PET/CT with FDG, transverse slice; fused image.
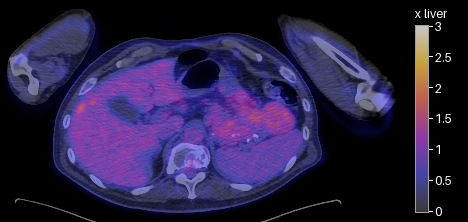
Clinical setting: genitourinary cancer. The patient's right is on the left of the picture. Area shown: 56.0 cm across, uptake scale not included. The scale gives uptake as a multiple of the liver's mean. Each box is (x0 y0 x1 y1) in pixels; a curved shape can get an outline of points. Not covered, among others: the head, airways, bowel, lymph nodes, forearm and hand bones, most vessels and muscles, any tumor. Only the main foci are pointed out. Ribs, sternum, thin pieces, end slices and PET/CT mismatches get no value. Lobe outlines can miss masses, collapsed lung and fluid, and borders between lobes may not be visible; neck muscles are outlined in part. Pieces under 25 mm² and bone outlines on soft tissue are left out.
The slice passes through the abdomen.
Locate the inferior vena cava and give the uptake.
At (159 126 174 139); mean uptake 0.8 times the liver's.
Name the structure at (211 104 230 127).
Pancreas, mean uptake 1.0 times the liver's.
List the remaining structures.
Stomach: (179 58 255 109); mean uptake 0.3 times the liver's
Gallbladder: (109 99 134 119); mean uptake 0.3 times the liver's
Right deep back muscles: (149 182 186 199); mean uptake 0.3 times the liver's
Spleen: (216 129 300 181); mean uptake 0.8 times the liver's
Left ribs: (280 67 295 81) and (303 99 309 110) and (303 127 308 138) and (285 157 295 170) and (231 184 251 190)
Right ribs: (79 78 94 93) and (63 114 69 127) and (68 148 74 163) and (90 175 105 188) and (131 187 150 193)
Left deep back muscles: (196 180 231 198); mean uptake 0.3 times the liver's
Liver: (69 58 183 187); mean uptake on this slice 1.0 times the whole liver's mean
Portal and splenic vein: (148 112 163 123); mean uptake 0.7 times the liver's
Left humerus: (359 99 373 109)
Right humerus: (10 53 38 95); mean uptake 0.3 times the liver's
Aorta: (183 122 204 143); mean uptake 0.8 times the liver's
Vertebrae (parts of two levels): (177 145 194 147) and (182 150 207 167) and (198 172 204 175) and outline 201,175 204,175 204,178 194,185 193,191 195,197 189,198 186,185 178,182 176,179 185,177 191,180 and (176 175 184 178); mean uptake 0.5 times the liver's